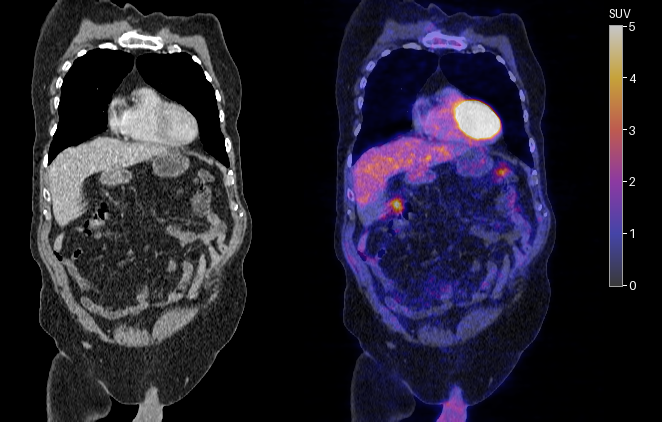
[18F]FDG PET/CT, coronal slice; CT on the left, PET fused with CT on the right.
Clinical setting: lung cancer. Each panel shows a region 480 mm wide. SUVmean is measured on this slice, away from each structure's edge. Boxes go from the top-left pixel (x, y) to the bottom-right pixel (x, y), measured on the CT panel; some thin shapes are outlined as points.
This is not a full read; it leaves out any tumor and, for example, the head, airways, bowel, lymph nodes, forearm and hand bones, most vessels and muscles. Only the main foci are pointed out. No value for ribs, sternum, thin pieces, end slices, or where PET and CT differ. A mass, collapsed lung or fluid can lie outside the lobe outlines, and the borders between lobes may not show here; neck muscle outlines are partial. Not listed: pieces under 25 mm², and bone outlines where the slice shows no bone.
The plane lies in the front part of the trunk.
[{"structure": "liver", "location": "(48, 137) to (167, 226)", "uptake": "SUVmean 2.1"}, {"structure": "right lower lobe", "location": "(48, 152) to (57, 162) and (76, 139) to (84, 143)"}, {"structure": "right middle lobe", "location": "(49, 88) to (111, 151)", "uptake": "SUVmean 0.3, well below the liver"}, {"structure": "left upper lobe", "location": "outline (180, 53) (189, 54) (192, 61) (200, 66) (205, 80) (210, 84) (214, 92) (215, 106) (219, 116) (219, 132) (222, 135) (228, 166) (205, 149) (201, 140) (200, 124) (195, 114) (175, 98) (168, 97) (154, 85) (146, 82) (137, 67) (137, 60) (143, 54)", "uptake": "SUVmean 0.3, well below the liver"}, {"structure": "right upper lobe", "location": "(61, 49) to (131, 91)", "uptake": "SUVmean 0.3, well below the liver"}, {"structure": "stomach", "location": "(152, 152) to (189, 177) and (101, 169) to (130, 185)", "uptake": "SUVmean 1.3, below the liver"}, {"structure": "myocardium", "location": "(155, 101) to (199, 145)", "uptake": "above SUV 5, the top of the scale"}, {"structure": "right atrium", "location": "(105, 94) to (126, 136)", "uptake": "SUVmean 1.2, below the liver"}, {"structure": "left ventricle", "location": "(168, 109) to (194, 142)", "uptake": "above SUV 5, the top of the scale"}, {"structure": "right ventricle", "location": "(126, 88) to (169, 145)", "uptake": "SUVmean 2.1, similar to the liver"}, {"structure": "sternum", "location": "(124, 32) to (160, 50)"}, {"structure": "right ribs", "location": "(98, 43) to (114, 48) and (77, 51) to (84, 55) and (62, 62) to (69, 68) and (56, 77) to (61, 87) and (54, 98) to (58, 108) and (51, 124) to (55, 134) and (43, 154) to (47, 166) and (43, 188) to (48, 198)"}, {"structure": "left ribs", "location": "(176, 45) to (180, 52) and (193, 56) to (200, 63) and (204, 71) to (211, 82) and (216, 90) to (219, 100) and (220, 111) to (223, 121) and (225, 139) to (229, 151)"}]
There is also increased uptake at (89, 201) to (95, 209) (peak above SUV 5, the top of the scale).